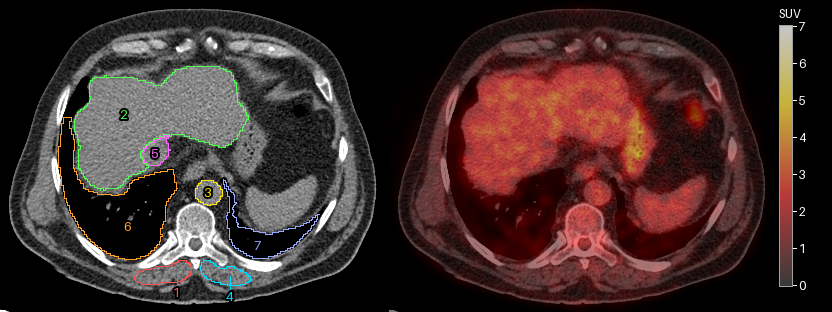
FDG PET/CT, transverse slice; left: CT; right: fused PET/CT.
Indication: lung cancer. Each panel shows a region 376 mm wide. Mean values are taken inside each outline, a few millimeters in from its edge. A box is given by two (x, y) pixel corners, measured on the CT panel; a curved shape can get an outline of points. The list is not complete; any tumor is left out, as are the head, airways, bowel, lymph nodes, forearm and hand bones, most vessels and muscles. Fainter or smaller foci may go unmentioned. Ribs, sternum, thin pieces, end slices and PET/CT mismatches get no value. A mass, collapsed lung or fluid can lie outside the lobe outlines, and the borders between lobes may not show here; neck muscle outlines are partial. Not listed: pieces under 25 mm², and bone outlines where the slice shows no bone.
Level of the lung bases and upper abdomen.
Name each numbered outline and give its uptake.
1: right deep back muscles, SUVmean 0.9
2: liver, SUVmean 2.6
3: aorta, SUVmean 2.3
4: left deep back muscles, SUVmean 1.1
5: inferior vena cava, SUVmean 2.2
6: right lower lobe, SUVmean 0.9
7: left lower lobe, SUVmean 1.0
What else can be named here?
Right middle lobe: (64, 78)-(86, 116)
Spleen: (246, 175)-(316, 228); SUVmean 2.1
Stomach: (232, 120)-(266, 176); SUVmean 3.6
Vertebrae (parts of two levels): (163, 203)-(226, 265) and (191, 259)-(199, 267); SUVmean 2.0
Right ribs: (57, 89)-(68, 125) and (52, 159)-(60, 191) and outline (170, 232) (175, 236) (175, 244) (159, 262) (150, 267) (141, 267) (140, 263) (166, 243) and (78, 235)-(114, 265)
Left ribs: (317, 77)-(331, 101) and (340, 139)-(347, 161) and (315, 200)-(334, 233) and outline (217, 234) (237, 256) (254, 262) (276, 262) (279, 265) (271, 270) (244, 267) (240, 264) (241, 260) (233, 253) (214, 243) (214, 237)